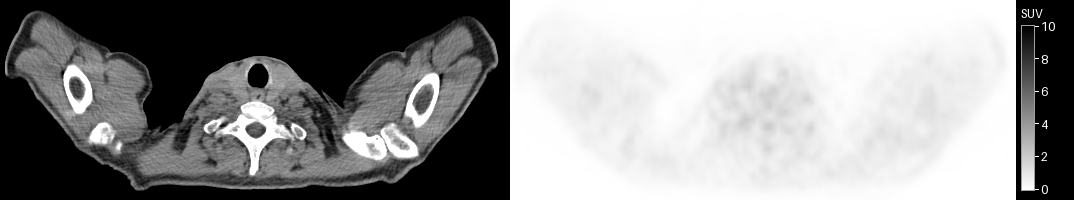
[18F]FDG PET/CT, axial slice; CT on the left, PET in inverted gray scale on the right.
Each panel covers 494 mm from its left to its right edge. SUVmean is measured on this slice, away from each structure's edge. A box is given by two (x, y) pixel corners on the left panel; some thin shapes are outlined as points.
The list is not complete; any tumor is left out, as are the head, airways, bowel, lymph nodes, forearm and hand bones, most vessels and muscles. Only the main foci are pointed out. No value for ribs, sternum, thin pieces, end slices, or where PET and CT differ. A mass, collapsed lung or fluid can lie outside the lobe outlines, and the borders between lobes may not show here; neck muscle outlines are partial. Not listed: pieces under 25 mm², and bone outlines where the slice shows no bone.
The slice passes through the thoracic inlet.
[{"structure": "left thyroid lobe", "location": "(267, 75)-(283, 99)"}, {"structure": "right thyroid lobe", "location": "(233, 74)-(247, 97)"}, {"structure": "left deep back muscles", "location": "(261, 145)-(288, 172)", "uptake": "SUVmean about 0.8"}, {"structure": "right deep back muscles", "location": "(218, 140)-(247, 169)", "uptake": "SUVmean about 0.7"}, {"structure": "left clavicle", "location": "(343, 132)-(386, 158)", "uptake": "SUVmean about 0.9"}, {"structure": "right clavicle", "location": "(116, 143)-(121, 150)"}, {"structure": "left humerus", "location": "(405, 73)-(439, 128)", "uptake": "SUVmean about 1.0"}, {"structure": "right humerus", "location": "(64, 65)-(91, 114)", "uptake": "SUVmean about 0.9"}, {"structure": "left scapula", "location": "(381, 124)-(417, 157)", "uptake": "SUVmean about 0.9"}, {"structure": "right scapula", "location": "(88, 123)-(112, 143)"}, {"structure": "vertebrae (parts of two levels)", "location": "(241, 102)-(273, 118) and outline (238, 116) (251, 120) (243, 129) (254, 139) (268, 129) (261, 120) (271, 117) (274, 117) (275, 124) (287, 128) (293, 139) (280, 136) (269, 139) (260, 148) (256, 172) (251, 173) (251, 153) (243, 140) (233, 133) (215, 136)", "uptake": "SUVmean about 1.4"}, {"structure": "right rib", "location": "(204, 119)-(222, 132)"}, {"structure": "left rib", "location": "(290, 124)-(305, 138)"}]